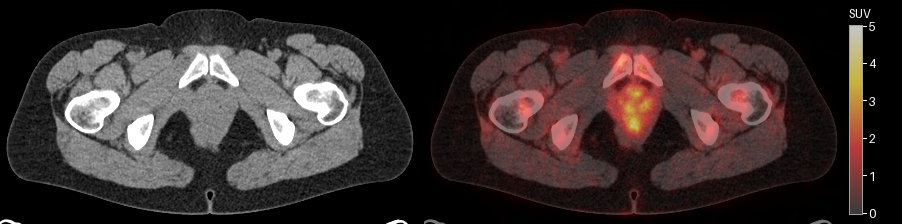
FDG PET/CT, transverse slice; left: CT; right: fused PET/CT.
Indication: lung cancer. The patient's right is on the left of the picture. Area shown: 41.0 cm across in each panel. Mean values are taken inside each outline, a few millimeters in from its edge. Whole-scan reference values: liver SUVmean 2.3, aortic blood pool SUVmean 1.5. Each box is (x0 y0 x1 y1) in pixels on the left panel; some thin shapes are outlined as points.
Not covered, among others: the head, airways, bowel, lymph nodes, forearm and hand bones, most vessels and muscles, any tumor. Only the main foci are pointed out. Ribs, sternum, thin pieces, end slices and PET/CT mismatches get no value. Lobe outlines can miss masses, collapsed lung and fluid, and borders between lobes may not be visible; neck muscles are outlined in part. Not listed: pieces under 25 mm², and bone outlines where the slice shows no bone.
Pelvic level.
[{"structure": "left gluteus maximus", "location": "(232 118 359 190)", "uptake": "SUVmean 0.4"}, {"structure": "right gluteus maximus", "location": "(60 132 189 187)", "uptake": "SUVmean 0.4"}, {"structure": "left iliopsoas", "location": "(287 55 317 79)", "uptake": "SUVmean 0.5"}, {"structure": "right iliopsoas", "location": "(96 64 123 85)", "uptake": "SUVmean 0.5"}, {"structure": "left ischium", "location": "(267 109 294 145)", "uptake": "SUVmean 1.1"}, {"structure": "left pubic bone", "location": "(210 52 237 86)", "uptake": "SUVmean 1.9"}, {"structure": "right ischium", "location": "(127 115 152 150)", "uptake": "SUVmean 1.1"}, {"structure": "right pubic bone", "location": "(180 54 206 88)", "uptake": "SUVmean 1.8"}, {"structure": "left femur", "location": "(294 82 347 124)", "uptake": "SUVmean 0.8"}, {"structure": "right femur", "location": "(65 90 119 132)", "uptake": "SUVmean 0.8"}]